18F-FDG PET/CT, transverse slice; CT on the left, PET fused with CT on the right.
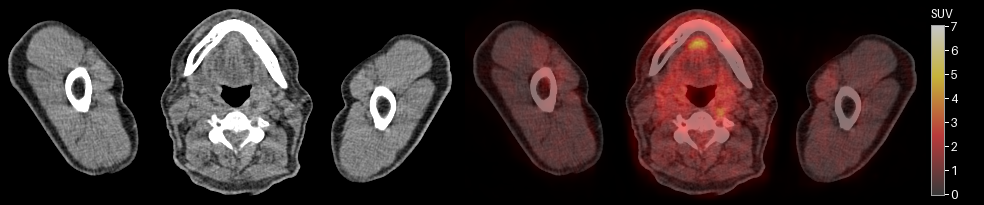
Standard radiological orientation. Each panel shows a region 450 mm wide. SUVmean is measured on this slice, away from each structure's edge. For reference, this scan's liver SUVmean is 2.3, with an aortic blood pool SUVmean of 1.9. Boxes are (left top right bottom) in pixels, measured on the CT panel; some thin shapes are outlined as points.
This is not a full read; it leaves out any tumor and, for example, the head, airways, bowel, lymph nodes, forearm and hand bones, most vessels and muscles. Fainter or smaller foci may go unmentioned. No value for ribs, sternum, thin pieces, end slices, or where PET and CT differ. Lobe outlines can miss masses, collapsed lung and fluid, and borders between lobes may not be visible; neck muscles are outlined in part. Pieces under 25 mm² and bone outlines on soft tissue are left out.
Level of the middle cervical spine.
Left humerus (370 86 395 130): SUVmean 0.5. Right humerus, (66 67 91 112), SUVmean 1.0. Cervical vertebra (208 112 268 152): SUVmean 1.5.
A focus of increased uptake lies at the level of the middle of the neck, over 4 cm in front of the spine, near the midline, at (223 39 241 49); peak SUV 4.6 in this picture. A focus of increased uptake lies at the level of the middle of the neck, left of the midline, next to the spine, at (252 108 258 116); peak SUV 3.6 in this picture.